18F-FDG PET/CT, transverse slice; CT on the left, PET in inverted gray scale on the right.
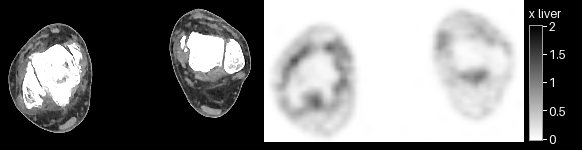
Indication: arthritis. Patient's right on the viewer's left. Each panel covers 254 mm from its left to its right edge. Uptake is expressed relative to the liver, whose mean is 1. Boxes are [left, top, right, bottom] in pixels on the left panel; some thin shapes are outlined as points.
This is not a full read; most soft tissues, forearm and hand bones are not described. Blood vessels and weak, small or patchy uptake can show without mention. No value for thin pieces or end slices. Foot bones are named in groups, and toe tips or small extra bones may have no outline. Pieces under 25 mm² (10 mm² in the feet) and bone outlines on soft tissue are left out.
Ankle or foot level.
Outlined structures:
- Left fibula: [223, 39, 245, 72]; mean uptake 0.1 times the liver's
- Right fibula: [22, 65, 45, 106]; mean uptake 0.2 times the liver's
- Left tibia: [180, 36, 185, 49]
- Right tibia: [66, 42, 81, 67]; overlapped by the focus
- Left tarsal bones: [185, 32, 228, 77]; mean uptake 0.1 times the liver's
- Right tarsal bones: [28, 44, 79, 103]; mean uptake 0.1 times the liver's away from the foci
Focal uptake at the edge of the right tarsal bones, at [20, 45, 46, 77]: peak uptake 1.4 times the liver's mean. Focal uptake at the edge of the right tibia, at [61, 42, 82, 56]: peak uptake 1.2 times the liver's mean. A focus of increased uptake lies in the right ankle or foot, next to the right tarsal bones, at [44, 94, 58, 109]; peak uptake 1.2 times the liver's mean. Focal uptake in the left ankle or foot, next to the left tarsal bones, at [199, 72, 221, 82]: peak uptake 1.1 times the liver's mean. There is a focus of increased uptake in the right ankle or foot, next to the right tarsal bones (peak uptake 1.0 times the liver's mean), at [71, 78, 82, 92]. There is a focus of increased uptake in the right tarsal bones (peak uptake 0.9 times the liver's mean), at [73, 59, 79, 70]. Blood vessels and other physiologic uptake can look like this, as can disease.